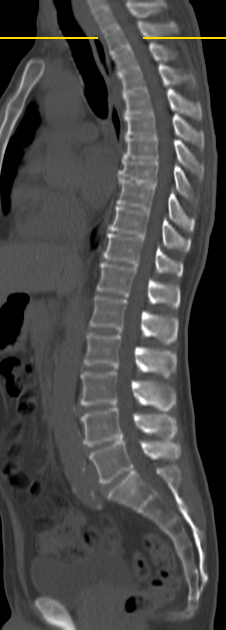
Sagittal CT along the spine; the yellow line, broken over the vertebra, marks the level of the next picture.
The line runs through the body of T2.
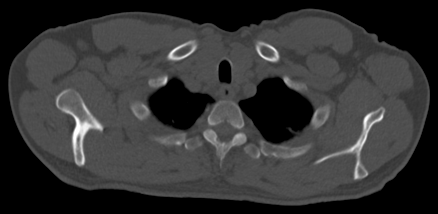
CT, axial slice, bone window.
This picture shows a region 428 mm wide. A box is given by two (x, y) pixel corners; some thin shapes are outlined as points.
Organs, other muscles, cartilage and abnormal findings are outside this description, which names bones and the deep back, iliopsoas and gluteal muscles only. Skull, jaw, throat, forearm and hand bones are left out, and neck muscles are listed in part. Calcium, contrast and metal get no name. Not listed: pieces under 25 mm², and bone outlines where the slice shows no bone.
T2 vertebra at (208, 101)-(243, 128) and outline (204, 131) (216, 135) (218, 141) (245, 137) (245, 142) (232, 145) (223, 157) (220, 167) (217, 152) (203, 136). Part of T3: (184, 137)-(200, 148) and (244, 144)-(259, 157) and (234, 134)-(245, 137). Left 1st rib: (283, 77)-(307, 91). The left 2nd rib is at (311, 108)-(328, 128). Left 3rd rib at (258, 140)-(310, 157). Right 1st rib at (149, 77)-(167, 87). Right 2nd rib at (132, 103)-(150, 119). Right 3rd rib at (155, 134)-(186, 144). Left clavicle at (254, 39)-(279, 61). Right clavicle: (167, 39)-(199, 60). Left scapula: outline (380, 107) (384, 109) (383, 118) (370, 129) (360, 153) (360, 161) (367, 171) (364, 177) (353, 178) (355, 161) (350, 155) (316, 163) (351, 146) (360, 135) (365, 115). Right scapula: (55, 89)-(102, 166). Left deep back muscles: (226, 149)-(259, 177). Right deep back muscles: (181, 146)-(214, 173).